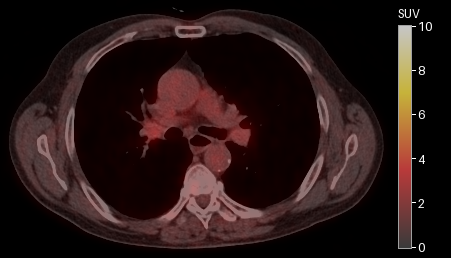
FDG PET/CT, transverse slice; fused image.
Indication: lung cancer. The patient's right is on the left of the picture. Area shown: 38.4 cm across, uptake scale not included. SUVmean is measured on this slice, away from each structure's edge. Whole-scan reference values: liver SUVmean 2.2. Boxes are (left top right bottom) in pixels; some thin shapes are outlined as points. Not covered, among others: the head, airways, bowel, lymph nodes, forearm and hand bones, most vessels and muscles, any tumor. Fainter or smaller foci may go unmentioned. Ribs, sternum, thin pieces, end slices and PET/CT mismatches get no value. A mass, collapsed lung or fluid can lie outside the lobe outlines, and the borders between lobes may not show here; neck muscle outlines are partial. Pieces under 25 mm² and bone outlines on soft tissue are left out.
Thoracic level.
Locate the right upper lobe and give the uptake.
At (74 38 188 211); SUVmean about 0.4, well below the liver.
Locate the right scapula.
Outline 41,135 46,137 48,151 54,163 55,171 64,182 65,188 54,175 50,161 38,150 37,140.
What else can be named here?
Pulmonary artery: outline 205,87 216,92 220,109 233,118 234,124 250,133 247,143 238,143 230,129 220,128 198,111 200,93 and (154 118 180 129); SUVmean about 2.0, similar to the liver
Left scapula: outline 351,135 356,137 356,150 347,159 343,170 332,187 333,178 345,163 345,145
Aorta: (158 69 199 106) and (205 144 230 171); SUVmean about 1.8, below the liver
Left deep back muscles: (211 216 248 232); SUVmean about 1.1
Left ribs: (275 39 311 72) and (317 96 328 131) and outline 320,156 322,156 321,168 317,172 316,178 308,191 295,201 300,192 298,191 300,185 and outline 221,185 223,192 231,200 243,207 257,210 259,214 243,217 235,213 219,199 218,190
Left upper lobe: (189 35 319 163); SUVmean about 0.3, well below the liver
Right lower lobe: (123 138 191 218); SUVmean about 0.5, well below the liver
Sternum: (174 25 205 37)
Right ribs: (86 36 124 71) and (66 109 74 158) and outline 81,184 85,184 93,190 107,206 111,215 119,221 112,221 104,217 89,200 and (158 191 187 222)
Vertebrae (parts of two levels): (185 164 216 194) and (188 195 219 212) and (220 209 234 220) and (192 210 210 228)
Left lower lobe: (223 142 310 206); SUVmean about 0.5, well below the liver
Right deep back muscles: (166 216 200 237); SUVmean about 1.1